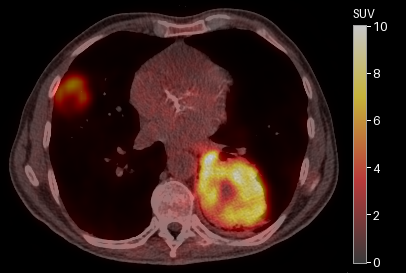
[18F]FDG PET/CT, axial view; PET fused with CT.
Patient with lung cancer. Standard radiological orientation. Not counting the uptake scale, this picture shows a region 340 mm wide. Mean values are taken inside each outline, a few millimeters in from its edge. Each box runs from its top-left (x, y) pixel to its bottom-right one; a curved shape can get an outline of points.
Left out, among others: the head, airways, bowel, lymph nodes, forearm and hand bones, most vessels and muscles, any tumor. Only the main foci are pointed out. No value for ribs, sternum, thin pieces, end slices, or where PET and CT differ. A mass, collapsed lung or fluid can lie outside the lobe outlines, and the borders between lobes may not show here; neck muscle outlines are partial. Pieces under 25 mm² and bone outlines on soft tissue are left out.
The slice passes through the chest.
Lower lobe of the left lung outline (247, 148) (276, 161) (297, 180) (287, 205) (273, 208) (267, 216) (268, 225) (257, 231) (252, 231) (269, 209) (268, 189) (251, 160) (251, 152) (243, 149) and (212, 133) to (227, 144): mean SUV 0.6. Lower lobe of the right lung, (57, 127) to (165, 239), mean SUV 0.5. Middle lobe of the right lung, (49, 33) to (171, 177), mean SUV 0.4. The upper lobe of the left lung is at (217, 87) to (307, 179), mean SUV 0.5. The upper lobe of the right lung is at (98, 32) to (131, 43). The heart muscle is at (192, 86) to (220, 108), mean SUV 1.7. Left atrium, (143, 113) to (213, 146), mean SUV 1.4. The right atrium is at (129, 64) to (162, 116), mean SUV 1.5. Left ventricle at (189, 93) to (199, 108). Right ventricle, (158, 49) to (224, 86), mean SUV 1.2. Aorta (168, 152) to (196, 179): mean SUV 1.4. The left paraspinal muscles are at (180, 241) to (214, 259), mean SUV 1.2. Right paraspinal muscles (140, 241) to (168, 257): mean SUV 1.1. The right scapula is at (25, 166) to (37, 185). Sternum: (164, 20) to (206, 36). The vertebrae (parts of two levels) are at (152, 180) to (193, 239) and (198, 238) to (205, 245) and (165, 240) to (182, 253). Right ribs: (72, 36) to (99, 54) and (49, 77) to (59, 97) and (43, 123) to (50, 148) and (49, 170) to (59, 203) and outline (153, 218) (157, 223) (156, 231) (141, 244) (132, 247) (95, 245) (84, 237) (106, 241) (126, 240) (142, 233). The left ribs are at (259, 30) to (285, 51) and (303, 78) to (311, 97) and (308, 118) to (313, 137) and (300, 160) to (307, 185) and outline (194, 216) (210, 232) (229, 240) (256, 237) (275, 221) (284, 219) (262, 242) (229, 245) (211, 242) (198, 234) (191, 225).
An area of increased uptake lies in the chest, left of the midline, next to the lower lobe of the left lung, covering (191, 143) to (269, 232); peak above the display maximum of SUV 10. There is a focus of increased uptake in the right lung field, in or next to the middle lobe of the right lung (SUV up to 6.5 here), at (53, 74) to (89, 108).